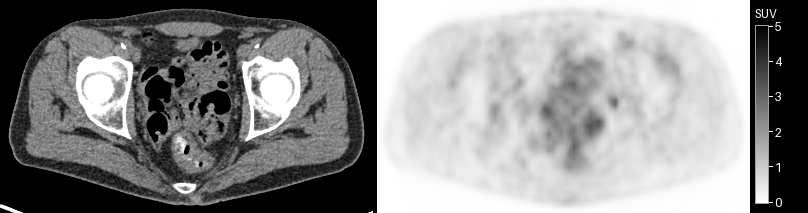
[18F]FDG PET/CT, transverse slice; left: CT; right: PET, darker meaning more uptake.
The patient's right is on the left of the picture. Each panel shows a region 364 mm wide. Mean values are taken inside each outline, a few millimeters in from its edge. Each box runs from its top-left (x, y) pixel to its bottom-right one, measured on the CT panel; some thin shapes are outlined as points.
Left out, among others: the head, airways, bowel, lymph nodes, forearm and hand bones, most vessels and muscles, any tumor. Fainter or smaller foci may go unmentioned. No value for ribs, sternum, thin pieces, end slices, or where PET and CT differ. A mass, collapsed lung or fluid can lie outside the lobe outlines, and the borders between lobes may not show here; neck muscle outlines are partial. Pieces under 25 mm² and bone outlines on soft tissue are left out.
The slice passes through the pelvis.
The left external iliac or femoral artery is at (252, 38) to (260, 47). Right external iliac or femoral artery at (121, 40) to (131, 48). The left external iliac or femoral vein is at (238, 43) to (252, 57). Right external iliac or femoral vein at (129, 46) to (140, 60). Left gluteus maximus outline (341, 121) (345, 129) (345, 145) (334, 156) (282, 165) (237, 184) (219, 185) (216, 182) (219, 175) (239, 158) (261, 146) (289, 138) (308, 137): SUVmean 0.7. Right gluteus maximus outline (35, 117) (53, 131) (101, 141) (120, 149) (154, 174) (161, 187) (145, 187) (87, 162) (35, 153) (30, 148): SUVmean 0.6. Left gluteus medius, (302, 68) to (341, 133), SUVmean 0.7. Right gluteus medius (30, 61) to (63, 127): SUVmean 0.7. Left gluteus minimus (293, 57) to (325, 122): SUVmean 0.7. Right gluteus minimus, outline (58, 60) (61, 61) (67, 87) (83, 109) (84, 119) (73, 113) (56, 93) (55, 65), SUVmean 0.8. The left iliopsoas is at (258, 31) to (303, 57), SUVmean 1.0. Right iliopsoas, (71, 29) to (120, 56), SUVmean 0.8. Left ilium and acetabulum (242, 57) to (298, 140): SUVmean 0.8. Right ilium and acetabulum, (78, 57) to (132, 137), SUVmean 0.8. The coccyx or lowest sacrum is at (175, 183) to (195, 193). Left femur, (258, 74) to (291, 104), SUVmean 0.5. Right femur, (84, 74) to (113, 103), SUVmean 0.4.